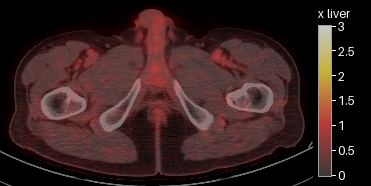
FDG PET/CT, axial slice; PET fused with CT.
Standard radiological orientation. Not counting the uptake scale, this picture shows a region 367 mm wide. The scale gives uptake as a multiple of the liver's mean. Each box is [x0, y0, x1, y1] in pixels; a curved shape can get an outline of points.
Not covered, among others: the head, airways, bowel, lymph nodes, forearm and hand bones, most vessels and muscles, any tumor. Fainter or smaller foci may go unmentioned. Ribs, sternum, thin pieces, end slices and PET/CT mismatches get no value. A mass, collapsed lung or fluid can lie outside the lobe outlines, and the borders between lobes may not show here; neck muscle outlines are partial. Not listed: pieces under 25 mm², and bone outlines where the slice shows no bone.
Pelvic level.
On this slice:
- Left gluteus maximus: [183, 119, 278, 159]; mean uptake 0.3 times the liver's
- Right gluteus maximus: [34, 122, 134, 161]; mean uptake 0.3 times the liver's
- Left inferior pubic (ischiopubic) ramus and ischium: outline 173,80 194,104 212,116 212,122 207,129 198,128 190,120 173,88; mean uptake 0.2 times the liver's
- Right inferior pubic (ischiopubic) ramus and ischium: outline 137,79 141,80 139,90 123,121 111,131 104,130 99,121 100,116 121,101; mean uptake 0.3 times the liver's
- Left femur: [227, 83, 273, 112]; mean uptake 0.2 times the liver's
- Right femur: [41, 87, 85, 119]; mean uptake 0.3 times the liver's